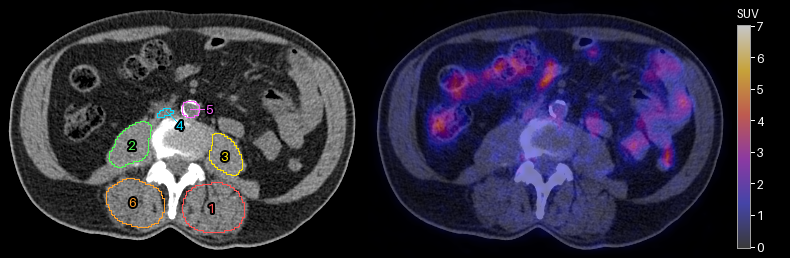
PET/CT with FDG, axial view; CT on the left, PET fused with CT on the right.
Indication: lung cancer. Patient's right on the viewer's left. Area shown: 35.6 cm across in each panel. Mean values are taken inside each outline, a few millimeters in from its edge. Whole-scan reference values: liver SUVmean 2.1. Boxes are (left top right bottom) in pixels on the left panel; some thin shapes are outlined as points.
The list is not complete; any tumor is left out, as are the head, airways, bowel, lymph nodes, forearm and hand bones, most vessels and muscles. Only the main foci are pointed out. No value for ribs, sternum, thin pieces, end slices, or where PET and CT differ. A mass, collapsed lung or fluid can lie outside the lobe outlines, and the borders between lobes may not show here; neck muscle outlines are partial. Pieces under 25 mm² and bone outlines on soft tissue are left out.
Abdomen.
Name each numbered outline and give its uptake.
1: left paraspinal muscles, mean SUV 0.6
2: right psoas muscle, mean SUV 0.9
3: left psoas muscle, mean SUV 0.9
4: IVC
5: aorta, mean SUV 1.8, similar to the liver
6: right paraspinal muscles, mean SUV 0.6
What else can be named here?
Vertebrae (parts of two levels): (152 120 182 158) and (146 161 163 182) and (189 164 205 180) and outline 160,170 166,170 175,184 186,173 192,172 197,178 194,183 180,190 172,218 167,214 169,190 155,180; mean SUV 1.0
Further areas of uptake in the abdomen or pelvis: (174 77 180 85); SUV up to 4.8 here.